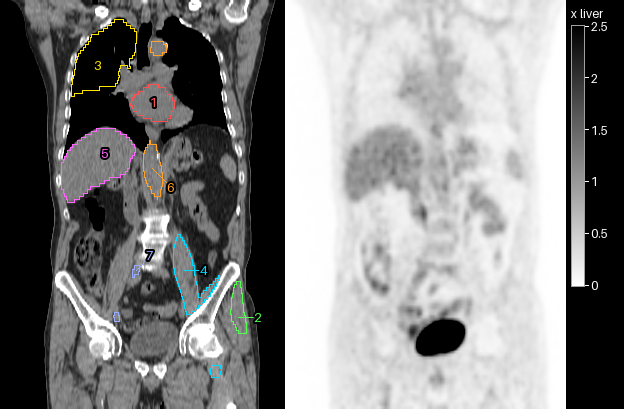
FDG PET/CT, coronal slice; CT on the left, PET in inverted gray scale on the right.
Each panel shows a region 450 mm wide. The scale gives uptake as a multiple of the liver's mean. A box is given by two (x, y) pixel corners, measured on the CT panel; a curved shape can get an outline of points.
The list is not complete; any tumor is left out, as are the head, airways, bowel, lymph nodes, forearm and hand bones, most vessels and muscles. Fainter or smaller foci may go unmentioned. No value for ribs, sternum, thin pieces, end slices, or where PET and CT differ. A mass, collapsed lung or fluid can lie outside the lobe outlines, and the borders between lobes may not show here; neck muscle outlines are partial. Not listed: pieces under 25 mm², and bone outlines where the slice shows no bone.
The plane lies in the middle of the trunk.
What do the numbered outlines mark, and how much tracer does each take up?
1: left atrium, mean uptake 0.8 times the liver's
2: left gluteus medius, mean uptake 0.3 times the liver's
3: right upper lobe, mean uptake 0.2 times the liver's
4: left iliopsoas, mean uptake 0.3 times the liver's
5: liver, here 1.1 times the whole liver's mean
6: aorta, mean uptake 0.8 times the liver's
7: right iliac or femoral vein
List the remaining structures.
Left adrenal gland: (170, 165)-(174, 177)
Right adrenal gland: (134, 156)-(136, 168)
Urinary bladder: (130, 322)-(177, 355); peak above 2.5 times the liver's mean, the top of the scale
Left lower lobe: (190, 103)-(226, 127) and (161, 128)-(180, 139); mean uptake 0.2 times the liver's
Right lower lobe: (64, 100)-(147, 152); mean uptake 0.3 times the liver's
Right middle lobe: (70, 87)-(123, 111); mean uptake 0.3 times the liver's
Left upper lobe: (157, 16)-(221, 108); mean uptake 0.2 times the liver's
Pancreas: (183, 162)-(189, 168)
Spleen: (220, 153)-(236, 180); mean uptake 0.7 times the liver's
Stomach: (167, 137)-(191, 158); mean uptake 0.9 times the liver's
Myocardium: (168, 103)-(192, 127)
Left ventricle: (170, 109)-(180, 121)
Left iliac artery: (162, 269)-(168, 277)
Right iliac artery: (128, 275)-(139, 286) and (114, 306)-(118, 311)
Left iliac vein: (151, 265)-(162, 277) and (179, 306)-(183, 317)
Inferior vena cava: (131, 172)-(136, 186)
Portal and splenic vein: (177, 165)-(182, 171)
Pulmonary artery: (119, 66)-(167, 90); mean uptake 0.8 times the liver's
Right gluteus medius: (50, 303)-(64, 339); mean uptake 0.3 times the liver's
Left gluteus minimus: (219, 290)-(233, 336); mean uptake 0.3 times the liver's
Right gluteus minimus: (62, 293)-(76, 336); mean uptake 0.3 times the liver's
Right iliopsoas: outline (130, 234) (133, 234) (134, 237) (131, 268) (118, 302) (113, 306) (110, 321) (102, 321) (97, 312) (90, 308) (87, 302) (84, 302) (78, 292) (77, 284) (83, 293) (87, 293) (88, 297) (91, 297) (96, 303) (102, 303) (110, 265) (119, 247) (123, 246) and (78, 356)-(95, 377); mean uptake 0.4 times the liver's
Left ilium and acetabulum: outline (229, 262) (232, 262) (233, 265) (238, 265) (239, 274) (224, 290) (213, 318) (213, 330) (197, 330) (194, 336) (185, 340) (185, 352) (180, 352) (179, 337) (187, 318) (193, 315) (209, 299); mean uptake 0.3 times the liver's
Left pubic bone: (154, 362)-(165, 377); mean uptake 0.4 times the liver's
Right ilium and acetabulum: outline (58, 272) (66, 272) (79, 296) (82, 297) (83, 302) (99, 318) (102, 318) (103, 322) (109, 322) (115, 328) (121, 340) (122, 349) (119, 355) (108, 355) (110, 350) (106, 343) (100, 342) (99, 339) (92, 339) (86, 333) (82, 318) (76, 311) (70, 297) (56, 286) (55, 278); mean uptake 0.4 times the liver's
Right pubic bone: (135, 362)-(148, 377); mean uptake 0.4 times the liver's
Left clavicle: (190, 0)-(200, 8)
Right clavicle: (96, 6)-(107, 18); mean uptake 0.3 times the liver's
Left femur: (189, 331)-(221, 358) and (226, 403)-(235, 408); mean uptake 0.1 times the liver's
Right femur: (89, 337)-(109, 358); mean uptake 0.2 times the liver's
Left humerus: (225, 0)-(249, 21); mean uptake 0.2 times the liver's
Vertebrae (parts of three levels): (142, 0)-(146, 2) and (143, 219)-(167, 236) and (141, 237)-(166, 258); mean uptake 0.6 times the liver's
Right ribs: (100, 22)-(109, 27) and (80, 37)-(88, 46) and (71, 56)-(76, 65) and (67, 72)-(72, 80) and (66, 91)-(69, 99) and (65, 106)-(70, 118) and (63, 125)-(69, 136) and (59, 147)-(63, 158) and (56, 175)-(60, 183) and (64, 209)-(69, 218)
Left ribs: (180, 19)-(190, 27) and (203, 34)-(209, 40) and (216, 50)-(221, 61) and (220, 72)-(225, 83) and (222, 91)-(226, 102) and (224, 109)-(230, 118) and (228, 125)-(234, 136) and (235, 147)-(240, 155) and (239, 172)-(243, 183)
Increased uptake in or close to the urinary bladder lies at (126, 328)-(129, 333) and (131, 318)-(179, 355); highest among them: peak above 2.5 times the liver's mean, the top of the scale.